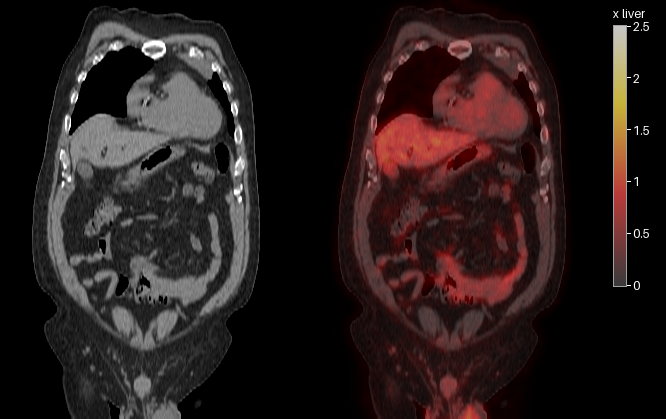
[18F]FDG PET/CT, coronal slice; left: CT; right: fused PET/CT.
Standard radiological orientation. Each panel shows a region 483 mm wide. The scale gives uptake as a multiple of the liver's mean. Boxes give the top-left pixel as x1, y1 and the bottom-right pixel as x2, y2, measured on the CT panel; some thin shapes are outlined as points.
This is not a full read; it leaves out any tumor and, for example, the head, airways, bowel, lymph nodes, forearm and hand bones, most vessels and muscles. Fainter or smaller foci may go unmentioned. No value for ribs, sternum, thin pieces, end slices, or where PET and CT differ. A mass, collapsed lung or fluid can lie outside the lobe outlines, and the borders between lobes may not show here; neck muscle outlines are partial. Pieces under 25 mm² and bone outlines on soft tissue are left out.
The plane lies in the front part of the trunk.
Gallbladder, x1=77 y1=159 x2=92 y2=177, mean uptake 0.8 times the liver's. The liver is at x1=70 y1=113 x2=169 y2=168, here 0.9 times the whole liver's mean. Right middle lobe, x1=71 y1=78 x2=133 y2=130, mean uptake 0.2 times the liver's. Left upper lobe at outline 214,72 220,81 222,90 225,91 226,99 229,103 233,133 230,133 227,127 226,109 208,83 208,81 212,80. Right upper lobe, x1=86 y1=47 x2=152 y2=80, mean uptake 0.2 times the liver's. The stomach is at x1=129 y1=147 x2=185 y2=183, mean uptake 0.5 times the liver's. Myocardium, x1=181 y1=94 x2=221 y2=140, mean uptake 0.4 times the liver's. Right atrium, x1=127 y1=84 x2=158 y2=121, mean uptake 0.5 times the liver's. The left ventricle is at x1=192 y1=103 x2=215 y2=133, mean uptake 0.5 times the liver's. Right ventricle x1=146 y1=75 x2=199 y2=137: mean uptake 0.6 times the liver's. The sternum is at x1=143 y1=41 x2=165 y2=58. Right ribs: x1=94 y1=56 x2=101 y2=65 and x1=78 y1=72 x2=85 y2=80 and x1=71 y1=94 x2=77 y2=102 and x1=65 y1=116 x2=70 y2=130. The left ribs are at x1=197 y1=50 x2=202 y2=55 and x1=212 y1=66 x2=219 y2=71 and x1=223 y1=81 x2=229 y2=93 and x1=231 y1=103 x2=237 y2=115 and x1=235 y1=128 x2=241 y2=143 and x1=238 y1=159 x2=243 y2=168.